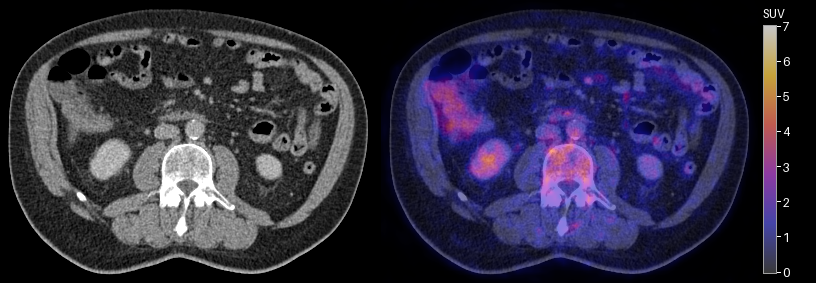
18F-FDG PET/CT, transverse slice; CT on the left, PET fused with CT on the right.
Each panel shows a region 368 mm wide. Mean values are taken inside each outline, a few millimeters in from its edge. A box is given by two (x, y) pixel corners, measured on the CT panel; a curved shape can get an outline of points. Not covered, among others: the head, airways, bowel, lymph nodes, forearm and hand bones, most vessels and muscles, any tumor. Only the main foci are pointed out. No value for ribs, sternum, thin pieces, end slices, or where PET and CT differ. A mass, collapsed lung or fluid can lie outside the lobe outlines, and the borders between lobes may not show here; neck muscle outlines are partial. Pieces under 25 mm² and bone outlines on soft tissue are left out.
The slice passes through the abdomen.
[{"structure": "left kidney", "location": "(256, 154)-(282, 178)"}, {"structure": "right kidney", "location": "(90, 139)-(129, 179)", "uptake": "SUVmean 3.1"}, {"structure": "liver", "location": "(70, 130)-(75, 139)"}, {"structure": "aorta", "location": "(184, 119)-(205, 138)", "uptake": "SUVmean 2.3"}, {"structure": "inferior vena cava", "location": "(155, 124)-(178, 138)", "uptake": "SUVmean 1.9"}, {"structure": "left deep back muscles", "location": "(190, 207)-(254, 247)", "uptake": "SUVmean 1.2"}, {"structure": "right deep back muscles", "location": "(115, 204)-(177, 244)", "uptake": "SUVmean 1.0"}, {"structure": "left psoas", "location": "(215, 147)-(237, 193)", "uptake": "SUVmean 1.2"}, {"structure": "right psoas", "location": "(133, 145)-(162, 189)", "uptake": "SUVmean 1.1"}, {"structure": "vertebrae (parts of two levels)", "location": "(149, 144)-(234, 209) and (169, 194)-(178, 204) and (195, 197)-(202, 204) and (176, 220)-(185, 232)", "uptake": "SUVmean 2.9"}, {"structure": "right rib", "location": "(78, 193)-(85, 198)"}]
Increased uptake in or close to the right kidney lies at (103, 158)-(111, 161); peak SUV 4.5 in this picture.